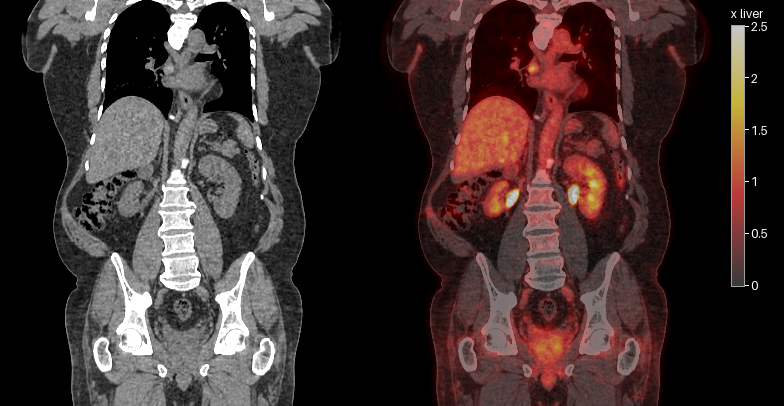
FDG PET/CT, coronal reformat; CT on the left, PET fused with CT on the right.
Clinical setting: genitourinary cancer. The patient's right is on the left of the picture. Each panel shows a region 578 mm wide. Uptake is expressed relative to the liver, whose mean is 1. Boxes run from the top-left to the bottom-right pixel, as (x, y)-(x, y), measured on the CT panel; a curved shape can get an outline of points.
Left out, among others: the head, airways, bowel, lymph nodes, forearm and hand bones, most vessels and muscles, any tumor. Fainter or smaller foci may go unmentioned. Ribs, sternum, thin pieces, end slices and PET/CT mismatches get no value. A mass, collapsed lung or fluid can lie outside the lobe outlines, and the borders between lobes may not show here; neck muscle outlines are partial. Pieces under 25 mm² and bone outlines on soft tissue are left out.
The plane lies in the middle of the trunk.
| Structure | Location | Uptake |
|---|---|---|
| left adrenal gland | (198, 148)-(203, 150) | - |
| right adrenal gland | (157, 151)-(161, 163) | - |
| left kidney | (198, 155)-(240, 219) | mean uptake 1.2 times the liver's |
| right kidney | (117, 182)-(143, 217) | mean uptake 1.2 times the liver's |
| liver | (86, 98)-(163, 184) | here 1.0 times the whole liver's mean |
| left lower lobe | (203, 91)-(252, 121) | mean uptake 0.2 times the liver's |
| right lower lobe | (104, 50)-(172, 116) | mean uptake 0.3 times the liver's |
| left upper lobe | (193, 4)-(250, 103) | mean uptake 0.3 times the liver's |
| right upper lobe | (107, 1)-(169, 65) | mean uptake 0.2 times the liver's |
| pancreas | (212, 142)-(238, 157) | mean uptake 0.5 times the liver's |
| spleen | (228, 114)-(252, 149) | mean uptake 0.5 times the liver's |
| stomach | (198, 122)-(216, 134) | mean uptake 0.7 times the liver's |
| left atrium | (175, 69)-(201, 87) | mean uptake 0.9 times the liver's |
| aorta | (174, 104)-(197, 163) and (186, 31)-(204, 56) | mean uptake 0.9 times the liver's |
| left iliac vein | (197, 286)-(209, 297) | - |
| portal and splenic vein | (211, 142)-(218, 146) | - |
| pulmonary artery | (202, 45)-(213, 52) | mean uptake 0.8 times the liver's |
| left gluteus maximus | (261, 399)-(267, 405) | - |
| right gluteus maximus | (99, 403)-(102, 405) | - |
| left gluteus medius | (249, 261)-(276, 335) | mean uptake 0.2 times the liver's |
| right gluteus medius | (90, 261)-(114, 338) | mean uptake 0.2 times the liver's |
| left gluteus minimus | (241, 287)-(258, 335) | mean uptake 0.2 times the liver's |
| right gluteus minimus | (107, 284)-(124, 335) | mean uptake 0.2 times the liver's |
| left psoas | outline (192, 188) (195, 188) (203, 199) (203, 203) (208, 208) (219, 236) (221, 246) (220, 277) (225, 275) (231, 265) (239, 265) (238, 276) (235, 278) (233, 285) (225, 291) (220, 288) (220, 280) (210, 275) (202, 264) (202, 255) (196, 241) (196, 226) (193, 220) (196, 204) (191, 197) (190, 191) | mean uptake 0.1 times the liver's |
| right iliopsoas | (122, 201)-(162, 294) | mean uptake 0.1 times the liver's |
| left ilium and acetabulum | outline (250, 252) (254, 255) (254, 258) (245, 278) (240, 298) (240, 317) (249, 332) (247, 335) (231, 333) (227, 337) (227, 343) (237, 350) (233, 354) (216, 354) (214, 347) (222, 324) (222, 308) (219, 298) (222, 293) (233, 289) (235, 284) (238, 283) (243, 261) | mean uptake 0.1 times the liver's |
| left inferior pubic (ischiopubic) ramus | (199, 363)-(209, 376) | - |
| right ilium and acetabulum | outline (112, 254) (118, 255) (127, 283) (138, 295) (142, 296) (145, 293) (147, 295) (148, 304) (144, 309) (144, 321) (147, 333) (150, 336) (151, 354) (135, 354) (133, 352) (141, 345) (141, 340) (137, 334) (133, 332) (120, 333) (117, 329) (118, 325) (124, 320) (126, 306) (123, 289) (115, 267) (110, 260) (110, 255) | mean uptake 0.2 times the liver's |
| right inferior pubic (ischiopubic) ramus | (157, 365)-(166, 377) | - |
| sacrum | (163, 278)-(199, 289) | mean uptake 0.1 times the liver's |
| left femur | (252, 337)-(274, 374) and (226, 330)-(246, 351) | mean uptake 0.1 times the liver's |
| right femur | (93, 337)-(111, 371) and (119, 328)-(140, 352) | mean uptake 0.1 times the liver's |
| left scapula | (263, 0)-(273, 21) | - |
| right scapula | (86, 0)-(97, 20) | - |
| vertebrae (parts of 8 levels) | (165, 0)-(181, 8) and (187, 0)-(204, 9) and (175, 12)-(192, 18) and (170, 19)-(193, 33) and (173, 32)-(185, 37) and (174, 40)-(183, 43) and (168, 171)-(184, 182) and (163, 186)-(190, 206) and (160, 210)-(191, 229) and (162, 232)-(194, 254) and (163, 256)-(197, 277) | mean uptake 0.4 times the liver's |
| right ribs | (126, 0)-(137, 3) and (154, 0)-(163, 2) and (109, 13)-(115, 22) and (104, 29)-(108, 39) and (102, 43)-(105, 52) and (102, 59)-(105, 69) and (102, 79)-(104, 91) and (98, 106)-(102, 119) and (90, 135)-(94, 144) and (86, 161)-(87, 169) | - |
| left ribs | (206, 0)-(231, 3) and (241, 9)-(250, 20) and (194, 15)-(196, 21) and (250, 26)-(254, 36) and (251, 40)-(255, 49) and (251, 54)-(254, 66) and (252, 75)-(254, 88) and (252, 106)-(256, 121) and (257, 138)-(261, 149) and (263, 169)-(266, 179) | - |
On PET there is increased uptake at (203, 185)-(213, 203) and (226, 182)-(230, 185), in or next to the left kidney (brightest of these: peak over 2.5 x liver, where the scale ends). Increased uptake in or close to the right kidney lies at (141, 191)-(152, 206); peak over 2.5 x liver, where the scale ends.